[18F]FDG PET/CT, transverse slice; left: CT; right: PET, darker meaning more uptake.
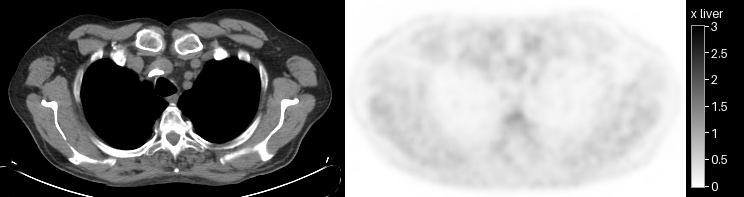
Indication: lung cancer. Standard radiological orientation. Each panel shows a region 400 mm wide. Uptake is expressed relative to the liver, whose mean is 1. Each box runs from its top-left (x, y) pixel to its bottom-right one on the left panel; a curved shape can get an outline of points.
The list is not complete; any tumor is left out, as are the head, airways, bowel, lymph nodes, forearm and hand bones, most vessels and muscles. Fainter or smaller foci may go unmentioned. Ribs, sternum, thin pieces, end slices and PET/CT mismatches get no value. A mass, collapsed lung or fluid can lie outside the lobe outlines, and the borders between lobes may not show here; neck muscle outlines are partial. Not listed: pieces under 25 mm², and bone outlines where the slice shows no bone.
Thoracic level.
Outlined structures:
Left upper lobe: (178, 58) to (259, 143); mean uptake 0.2 times the liver's
Right upper lobe: (81, 59) to (167, 149); mean uptake 0.2 times the liver's
Left deep back muscles: (180, 149) to (204, 168); mean uptake 0.4 times the liver's
Right deep back muscles: (145, 150) to (171, 169); mean uptake 0.5 times the liver's
Left clavicle: (175, 35) to (202, 53); mean uptake 0.7 times the liver's
Right clavicle: (135, 30) to (161, 51); mean uptake 0.6 times the liver's
Left scapula: outline (284, 99) (297, 99) (297, 102) (285, 108) (281, 125) (267, 141) (266, 147) (271, 156) (263, 159) (257, 150) (251, 149) (240, 156) (230, 157) (225, 162) (225, 155) (259, 144) (276, 127)
Right scapula: outline (67, 143) (89, 158) (102, 161) (109, 158) (114, 160) (112, 163) (102, 164) (89, 161) (75, 163) (70, 160) (72, 150) and (42, 100) to (66, 140)
Vertebrae (parts of two levels): (160, 107) to (185, 131) and outline (180, 130) (202, 149) (196, 150) (188, 146) (176, 155) (168, 148) (160, 148) (152, 154) (146, 154) (164, 132) (167, 142) (175, 146) (180, 139) (181, 135) (177, 131); mean uptake 0.9 times the liver's
Right ribs: (90, 51) to (101, 62) and (112, 52) to (124, 66) and (74, 73) to (81, 100) and outline (156, 131) (157, 131) (157, 132) (156, 133) (156, 136) (154, 139) (154, 143) (152, 145) (151, 145) (143, 153) (139, 155) (133, 155) (132, 156) (119, 156) (110, 151) (102, 149) (100, 147) (99, 147) (95, 142) (95, 140) (97, 140) (102, 144) (107, 146) (111, 149) (114, 149) (115, 150) (121, 150) (122, 151) (129, 151) (130, 150) (134, 150) (135, 149) (137, 149) (143, 146) (146, 143) (150, 141) (156, 135)
Left ribs: (214, 49) to (226, 60) and (239, 52) to (249, 62) and (259, 66) to (267, 90) and outline (258, 118) (257, 124) (245, 140) (232, 147) (224, 148) (242, 135) and (187, 126) to (209, 147)